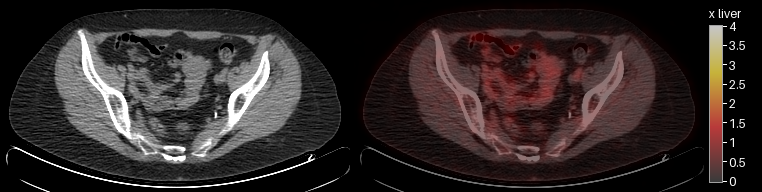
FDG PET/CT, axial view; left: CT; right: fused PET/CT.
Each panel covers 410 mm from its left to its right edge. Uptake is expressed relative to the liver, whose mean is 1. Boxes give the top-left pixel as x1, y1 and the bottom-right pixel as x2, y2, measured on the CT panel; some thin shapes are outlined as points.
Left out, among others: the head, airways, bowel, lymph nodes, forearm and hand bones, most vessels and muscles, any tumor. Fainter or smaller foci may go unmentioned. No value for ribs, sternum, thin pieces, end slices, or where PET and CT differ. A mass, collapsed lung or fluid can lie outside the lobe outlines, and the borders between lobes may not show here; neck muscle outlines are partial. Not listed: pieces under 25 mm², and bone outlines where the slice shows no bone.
Pelvis.
Anatomy and uptake:
Left external iliac artery: x1=222 y1=68 x2=227 y2=73
Right external iliac artery: x1=127 y1=64 x2=133 y2=70
Left external iliac vein: x1=215 y1=73 x2=224 y2=83
Right external iliac vein: x1=127 y1=72 x2=138 y2=81
Left gluteus maximus: outline 283,110 287,110 288,115 278,128 248,140 220,156 210,157 211,152 243,129; mean uptake 0.2 times the liver's
Right gluteus maximus: outline 67,104 81,109 119,140 138,150 142,157 128,157 86,134 69,118; mean uptake 0.2 times the liver's
Left gluteus medius: outline 283,50 291,55 297,68 298,89 294,100 286,107 245,122 249,113 282,75; mean uptake 0.3 times the liver's
Right gluteus medius: outline 65,49 69,53 73,72 84,88 102,105 110,119 109,123 85,107 67,100 60,93 55,68 60,52; mean uptake 0.3 times the liver's
Left gluteus minimus: outline 277,49 281,50 280,73 268,90 255,99 257,92 269,77 270,56; mean uptake 0.3 times the liver's
Right gluteus minimus: outline 76,41 79,45 81,69 99,96 82,83 73,69 71,51
Left iliopsoas: x1=226 y1=41 x2=266 y2=89; mean uptake 0.2 times the liver's
Right iliopsoas: x1=91 y1=51 x2=125 y2=89; mean uptake 0.3 times the liver's
Left ilium: outline 265,52 268,53 268,76 229,128 230,96 255,75; mean uptake 0.4 times the liver's
Right ilium: outline 79,31 84,35 94,71 118,91 125,101 129,136 117,129 103,95 84,72; mean uptake 0.4 times the liver's
Sacrum: x1=136 y1=134 x2=184 y2=160 and x1=192 y1=139 x2=211 y2=156; mean uptake 0.3 times the liver's